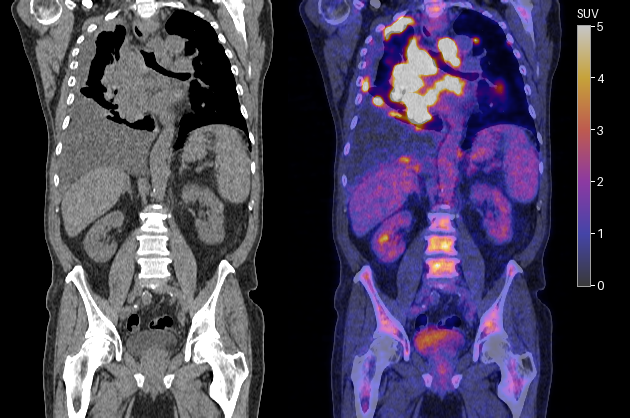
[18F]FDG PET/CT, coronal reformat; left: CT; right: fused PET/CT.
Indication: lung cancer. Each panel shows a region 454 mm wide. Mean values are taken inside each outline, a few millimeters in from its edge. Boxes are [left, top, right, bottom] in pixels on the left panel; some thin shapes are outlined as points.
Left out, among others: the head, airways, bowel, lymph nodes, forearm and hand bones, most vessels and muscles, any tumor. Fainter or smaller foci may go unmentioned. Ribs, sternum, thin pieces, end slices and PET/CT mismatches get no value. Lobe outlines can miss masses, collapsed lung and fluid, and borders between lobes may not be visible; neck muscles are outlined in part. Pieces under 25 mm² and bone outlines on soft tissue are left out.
The plane lies in the middle of the trunk.
Left adrenal gland: [178, 161, 187, 173]. Right adrenal gland at [122, 176, 131, 194]. The urinary bladder is at [126, 332, 175, 355], peak SUV 3.6 in this picture. Left kidney, [182, 186, 223, 243], SUVmean 1.8. Right kidney [83, 210, 123, 261]: SUVmean 2.1. Liver, [61, 159, 128, 235], SUVmean 1.7. Left lower lobe [174, 77, 246, 149]: SUVmean 0.7. Left upper lobe [166, 11, 232, 89]: SUVmean 0.4. Spleen, [191, 126, 249, 201], SUVmean 1.7. Stomach [181, 137, 205, 160]: SUVmean 1.9. Left atrium, [144, 90, 171, 113], SUVmean 1.6. Aorta [149, 124, 173, 201] and [165, 36, 184, 51]: SUVmean 1.6. Left iliac artery at outline 171,287 175,287 181,292 182,299 187,306 187,310 185,312 177,296 169,293 169,289. Right iliac artery: [141, 292, 145, 301]. The left iliac vein is at [154, 283, 170, 293] and [177, 309, 185, 323], SUVmean 1.4. Right iliac vein [130, 279, 140, 299] and [120, 307, 128, 320]: SUVmean 1.2. Portal and splenic vein at [207, 163, 212, 166]. Pulmonary artery [169, 60, 191, 72] and [135, 82, 148, 91]: SUVmean 1.1. Left gluteus medius [222, 274, 246, 348]: SUVmean 0.6. The right gluteus medius is at [55, 285, 74, 357], SUVmean 0.5. The left gluteus minimus is at outline 219,296 223,300 222,312 225,329 234,345 232,350 226,346 216,327 215,307, SUVmean 0.7. Right gluteus minimus, [68, 294, 86, 350], SUVmean 0.6. The left iliopsoas is at [169, 227, 215, 312], SUVmean 0.7. Right iliopsoas [90, 234, 135, 321]: SUVmean 0.7. Left ilium and acetabulum, outline 221,261 227,261 234,271 230,271 225,277 215,300 214,327 218,334 217,340 202,340 195,346 192,344 189,349 189,359 186,361 186,339 190,333 192,319 215,290, SUVmean 1.7. Left inferior pubic (ischiopubic) ramus: [163, 373, 173, 387]. The right ilium and acetabulum are at outline 78,264 81,266 83,282 93,303 105,318 111,322 119,337 121,353 118,361 115,357 114,346 107,344 103,340 87,340 85,336 89,322 82,296 72,280 66,282 66,276, SUVmean 1.7. The right inferior pubic (ischiopubic) ramus is at [134, 373, 143, 387]. Sacrum at [151, 285, 154, 288]. Right clavicle at [82, 0, 90, 6]. The left femur is at [194, 337, 247, 417], SUVmean 0.9. The right femur is at [63, 337, 111, 417], SUVmean 0.9. Left humerus at [237, 0, 244, 3]. Right humerus [30, 0, 61, 23]: SUVmean 0.6. Left scapula outline 213,0 236,0 243,4 244,40 236,29 233,19 224,4 214,3: SUVmean 1.4. Right scapula: [65, 0, 73, 8]. Vertebrae (parts of six levels) [136, 0, 152, 3] and [138, 4, 154, 16] and [155, 204, 158, 207] and [140, 214, 166, 231] and [137, 236, 168, 254] and [138, 259, 170, 276]: SUVmean 3.2. Right ribs: [130, 6, 134, 8] and [105, 11, 115, 20] and [87, 24, 95, 31] and [77, 36, 82, 42] and [72, 49, 78, 55] and [70, 62, 77, 68] and [68, 77, 74, 85] and [66, 94, 72, 104] and [63, 116, 68, 128] and [55, 142, 60, 153] and [54, 174, 57, 185]. The left ribs are at [168, 2, 182, 8] and [155, 4, 162, 6] and [194, 11, 203, 16] and [210, 22, 217, 29] and [218, 34, 224, 42] and [225, 51, 231, 57] and [230, 66, 237, 74] and [236, 84, 242, 95] and [241, 105, 246, 119] and [249, 133, 253, 143] and [251, 163, 254, 171].
On PET there is increased uptake at [93, 236, 98, 239], in or next to the right kidney (peak SUV 4.3 in this picture).
An area of increased uptake lies in the chest, right of the midline, next to the left atrium, covering [99, 36, 177, 130]; peak above SUV 5, the top of the scale. There is a focus of increased uptake in the chest, near the midline, next to the aorta and the pulmonary artery (peak above SUV 5, the top of the scale), at [149, 37, 172, 68]. Focal uptake in the chest, right of the midline, next to a right rib, at [94, 15, 126, 40]: peak above SUV 5, the top of the scale. There is a focus of increased uptake in the chest, right of the midline (peak above SUV 5, the top of the scale), at [84, 96, 96, 106]. Focal uptake in the chest, right of the midline, next to a right rib, at [73, 77, 81, 91]: peak above SUV 5, the top of the scale. A focus of increased uptake lies in the left lung field, in or next to the left upper lobe, at [185, 37, 190, 44]; peak SUV 4.9 in this picture.